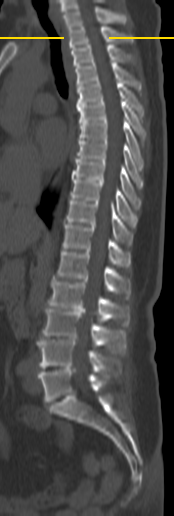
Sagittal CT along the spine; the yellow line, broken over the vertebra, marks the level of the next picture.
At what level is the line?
The slice is at T2.
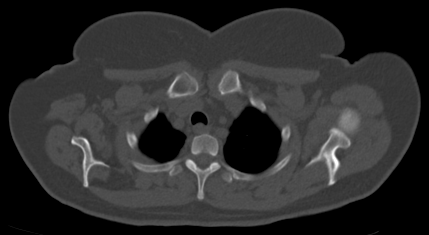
Transverse CT slice, bone window.
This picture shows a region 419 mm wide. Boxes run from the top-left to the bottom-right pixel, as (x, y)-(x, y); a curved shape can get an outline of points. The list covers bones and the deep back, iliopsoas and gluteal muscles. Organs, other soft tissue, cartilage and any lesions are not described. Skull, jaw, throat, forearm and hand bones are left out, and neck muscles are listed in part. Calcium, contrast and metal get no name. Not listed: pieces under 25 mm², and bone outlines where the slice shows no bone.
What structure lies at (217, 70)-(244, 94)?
Left clavicle.
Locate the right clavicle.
At (165, 73)-(198, 98).
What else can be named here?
Left scapula: outline (333, 127) (348, 136) (350, 144) (336, 151) (340, 168) (335, 181) (329, 184) (328, 171) (322, 162) (304, 168)
Left 1st rib: (249, 97)-(265, 111)
Right 3rd rib: (134, 162)-(177, 171)
Left humerus: (334, 107)-(361, 136)
Right 1st rib: (145, 109)-(158, 122)
Right scapula: outline (74, 136) (84, 137) (93, 156) (103, 163) (114, 165) (114, 171) (101, 164) (94, 165) (88, 172) (88, 184) (85, 186) (82, 174) (83, 153) (78, 146) (72, 144)
Left 2nd rib: (282, 126)-(289, 140)
Part of T3: (169, 166)-(181, 174) and (223, 174)-(232, 180)
Left 3rd rib: (222, 163)-(256, 179) and (268, 155)-(290, 174)
Right 2nd rib: (128, 134)-(136, 148)
T2 vertebra: (191, 134)-(218, 156) and outline (186, 161) (195, 163) (200, 169) (205, 169) (213, 163) (219, 164) (219, 168) (205, 178) (201, 199) (197, 197) (197, 175) (186, 166)
Right deep back muscles: (166, 172)-(195, 194)
Left deep back muscles: (206, 175)-(233, 199)